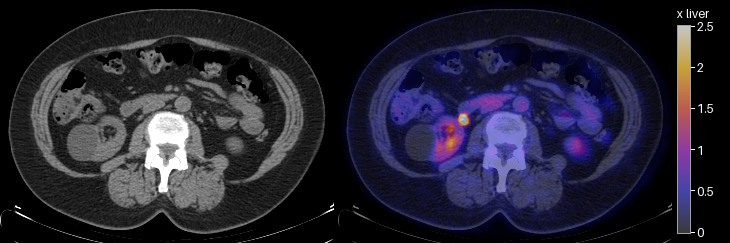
18F-FDG PET/CT, axial slice; left: CT; right: fused PET/CT.
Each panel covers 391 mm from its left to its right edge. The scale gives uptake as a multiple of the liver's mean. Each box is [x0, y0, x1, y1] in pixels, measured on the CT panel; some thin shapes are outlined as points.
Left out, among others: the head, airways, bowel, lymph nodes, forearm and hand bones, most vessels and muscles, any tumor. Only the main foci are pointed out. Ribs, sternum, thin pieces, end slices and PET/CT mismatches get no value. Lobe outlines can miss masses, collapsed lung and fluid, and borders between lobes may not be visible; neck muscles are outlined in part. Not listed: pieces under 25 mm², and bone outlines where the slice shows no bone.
The slice passes through the abdomen.
| Structure | Location | Uptake |
|---|---|---|
| left kidney | [226, 136, 243, 152] | - |
| right kidney | [71, 116, 125, 161] | - |
| aorta | [175, 97, 190, 111] | mean uptake 0.7 times the liver's |
| inferior vena cava | [143, 102, 163, 112] | - |
| left deep back muscles | [170, 164, 220, 207] | mean uptake 0.2 times the liver's |
| right deep back muscles | [110, 165, 156, 203] | mean uptake 0.3 times the liver's |
| left psoas | [190, 124, 201, 152] | - |
| right psoas | [130, 125, 143, 152] | mean uptake 0.3 times the liver's |
| vertebrae (parts of two levels) | [145, 113, 187, 168] and outline 156,156 161,159 164,168 175,157 180,165 180,168 174,167 169,171 165,191 159,190 160,170 152,166 | - |
Increased uptake in or close to the right kidney lies at [120, 114, 129, 124]; peak above 2.5 times the liver's mean, the top of the scale.